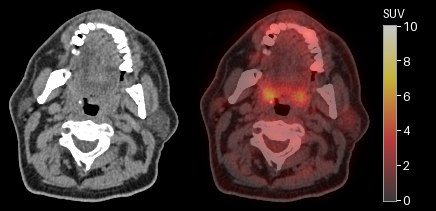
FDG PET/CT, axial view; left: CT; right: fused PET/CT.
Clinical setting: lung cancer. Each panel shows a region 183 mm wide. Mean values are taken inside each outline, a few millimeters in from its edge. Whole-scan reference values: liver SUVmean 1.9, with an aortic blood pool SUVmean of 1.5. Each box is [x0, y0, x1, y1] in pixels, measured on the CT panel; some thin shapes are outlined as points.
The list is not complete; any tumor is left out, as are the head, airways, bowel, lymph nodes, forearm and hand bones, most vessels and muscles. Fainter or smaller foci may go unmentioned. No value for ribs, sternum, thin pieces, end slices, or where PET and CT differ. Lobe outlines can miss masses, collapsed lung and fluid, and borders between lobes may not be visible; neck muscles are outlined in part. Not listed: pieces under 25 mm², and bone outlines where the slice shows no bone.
Level of the upper cervical spine.
Structures:
Cervical vertebra: [61, 121, 112, 170]; SUVmean 2.1
A focus of increased uptake lies at the level of the upper neck, near the midline, in front of the spine, at [69, 81, 117, 106]; peak SUV 5.8 in this picture. There is a focus of increased uptake at the level of the upper neck, over 4 cm in front of the spine (peak SUV 4.2 in this picture), at [73, 20, 124, 43]. There is a focus of increased uptake at the level of the upper neck, over 4 cm in front of the spine, left of the midline (peak SUV 3.3 in this picture), at [119, 62, 129, 72].